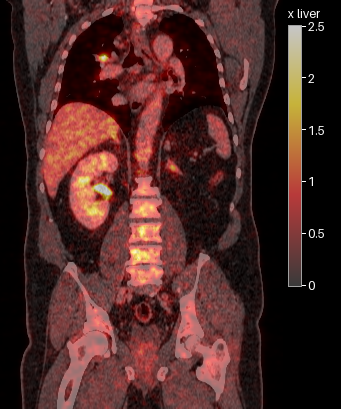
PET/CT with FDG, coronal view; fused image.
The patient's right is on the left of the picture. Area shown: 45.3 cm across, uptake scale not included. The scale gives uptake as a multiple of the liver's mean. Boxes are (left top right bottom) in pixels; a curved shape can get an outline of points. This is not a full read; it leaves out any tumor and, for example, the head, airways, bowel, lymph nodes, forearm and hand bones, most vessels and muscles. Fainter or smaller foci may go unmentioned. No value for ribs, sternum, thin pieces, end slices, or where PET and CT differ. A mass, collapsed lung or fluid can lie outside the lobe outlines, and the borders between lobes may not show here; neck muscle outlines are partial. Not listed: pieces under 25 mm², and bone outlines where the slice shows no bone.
The plane lies in the middle of the trunk.
| Structure | Location | Uptake |
|---|---|---|
| left adrenal gland | (165 158 179 172) | - |
| right adrenal gland | (109 135 120 143) | - |
| right kidney | (69 150 117 228) | mean uptake 1.1 times the liver's |
| liver | (43 103 119 198) | here 1.0 times the whole liver's mean |
| left lower lobe | (163 75 226 128) | mean uptake 0.2 times the liver's |
| right lower lobe | outline 107,83 115,83 115,93 110,98 111,104 115,107 126,105 129,111 129,128 125,134 111,115 89,102 79,102 78,100 66,102 55,113 62,90 76,88 77,86 101,86 | mean uptake 0.3 times the liver's |
| right middle lobe | (60 75 106 89) | - |
| left upper lobe | (160 15 218 85) | mean uptake 0.2 times the liver's |
| right upper lobe | (62 15 122 80) | mean uptake 0.2 times the liver's |
| spleen | (206 114 230 158) and (165 141 169 149) | mean uptake 0.6 times the liver's |
| left atrium | (132 84 148 97) | - |
| aorta | (135 92 161 170) and (152 36 172 63) | mean uptake 0.7 times the liver's |
| right iliac artery | (116 287 123 303) | - |
| portal and splenic vein | (203 148 209 153) | - |
| pulmonary artery | (102 66 122 76) and (168 58 181 72) | mean uptake 0.7 times the liver's |
| left gluteus medius | (199 261 240 335) | mean uptake 0.3 times the liver's |
| right gluteus medius | (48 274 75 340) | mean uptake 0.3 times the liver's |
| left gluteus minimus | (201 315 214 337) | - |
| right gluteus minimus | (70 293 86 333) | mean uptake 0.4 times the liver's |
| left iliopsoas | (160 199 193 290) | mean uptake 0.4 times the liver's |
| right iliopsoas | (79 204 129 309) | mean uptake 0.3 times the liver's |
| left ilium and acetabulum | outline 199,253 205,253 209,257 197,276 194,295 195,318 202,330 202,335 198,339 193,339 192,337 186,339 184,337 181,342 184,345 185,341 186,346 190,349 190,355 176,357 177,330 182,320 180,302 182,296 186,295 193,286 | mean uptake 0.6 times the liver's |
| left inferior pubic (ischiopubic) ramus | (157 366 167 380) | - |
| right ilium and acetabulum | outline 67,263 75,265 75,271 90,297 105,311 113,334 115,352 112,352 109,341 101,335 97,333 88,335 85,333 84,325 87,320 87,310 84,296 71,274 68,271 63,271 | mean uptake 0.6 times the liver's |
| right inferior pubic (ischiopubic) ramus | (125 366 133 378) | - |
| left femur | (185 336 229 399) | mean uptake 0.6 times the liver's |
| right femur | (57 330 106 408) | mean uptake 0.4 times the liver's |
| left scapula | (240 60 247 87) | - |
| vertebrae (parts of 8 levels) | (134 0 151 5) and (137 6 151 18) and (138 19 148 25) and (133 176 156 194) and (130 199 160 217) and (129 223 161 241) and (129 246 161 264) and (126 265 162 284) | mean uptake 1.2 times the liver's |
| right ribs | (102 9 111 16) and (81 23 89 27) and (69 36 75 44) and (62 51 67 59) and (59 66 62 74) and (55 83 59 91) and (51 101 56 110) and (46 122 50 132) and (40 148 42 157) and (40 182 42 190) | - |
| left ribs | (170 6 181 10) and (196 21 203 25) and (207 36 212 42) and (215 51 219 57) and (217 64 222 70) and (219 79 223 87) and (224 94 228 104) and (229 113 232 123) and (233 135 237 143) and (237 169 240 177) and (229 203 232 209) | - |
On PET there is increased uptake at (79 178 87 183) and (93 184 110 194), in or next to the right kidney (highest among them: peak over 2.5 x liver, where the scale ends).
There is a focus of increased uptake in the chest, right of the midline, next to the right upper lobe (peak over 2.5 x liver, where the scale ends), at (99 54 106 61).